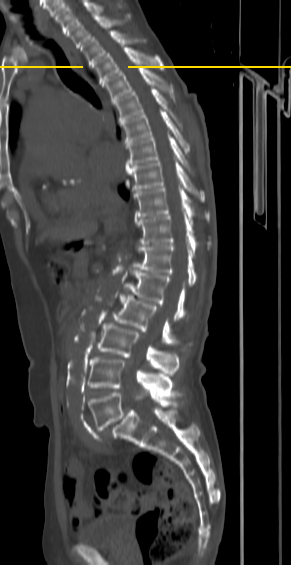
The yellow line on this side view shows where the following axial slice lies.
The line runs through the body of T4.
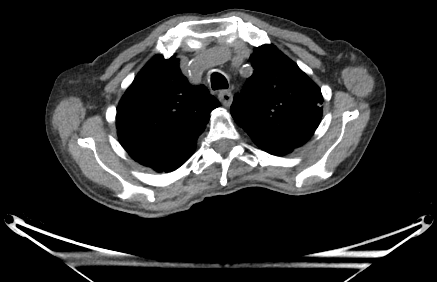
CT, axial slice, soft-tissue window.
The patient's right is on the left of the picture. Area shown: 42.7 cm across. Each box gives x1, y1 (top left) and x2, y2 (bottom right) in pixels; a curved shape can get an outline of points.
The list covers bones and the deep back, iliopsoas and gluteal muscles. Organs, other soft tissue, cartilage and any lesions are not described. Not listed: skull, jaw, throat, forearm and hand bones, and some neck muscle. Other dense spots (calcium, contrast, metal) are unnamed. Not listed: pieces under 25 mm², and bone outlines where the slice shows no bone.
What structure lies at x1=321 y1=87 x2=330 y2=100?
Left 3rd rib.
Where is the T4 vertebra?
At x1=207 y1=111 x2=237 y2=141 and x1=220 y1=148 x2=242 y2=184.
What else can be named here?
Right 5th rib: outline 205,140 204,151 192,169 173,181 156,185 137,175 160,176 177,170
Left deep back muscles: x1=229 y1=160 x2=253 y2=179
Right 3rd rib: x1=106 y1=108 x2=115 y2=123
Left scapula: outline 354,110 357,110 357,115 345,124 339,141 326,158 325,167 330,174 326,177 310,175 297,185 296,176 317,162 338,139 343,113
Part of T5: x1=194 y1=149 x2=217 y2=173 and x1=242 y1=155 x2=256 y2=165 and x1=231 y1=146 x2=239 y2=153
Right scapula: outline 88,137 93,139 97,156 106,167 131,184 151,190 153,199 138,191 125,197 120,196 123,190 120,181 98,162 89,147 79,144 80,138
Left 2nd rib: x1=298 y1=62 x2=311 y2=74
Right deep back muscles: x1=194 y1=165 x2=219 y2=185
Right 1st rib: x1=155 y1=33 x2=176 y2=57
Right clavicle: x1=185 y1=38 x2=201 y2=47
Left 1st rib: x1=248 y1=28 x2=270 y2=46
Right 4th rib: x1=111 y1=138 x2=125 y2=158
Left clavicle: x1=225 y1=35 x2=236 y2=42
Right 2nd rib: x1=121 y1=75 x2=133 y2=90
Sternum: x1=184 y1=17 x2=236 y2=38
Left 5th rib: x1=251 y1=149 x2=297 y2=166
Left 4th rib: x1=314 y1=116 x2=329 y2=138